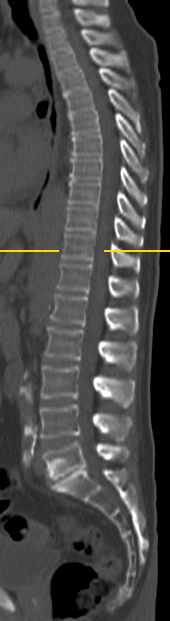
Sagittal CT along the spine; the yellow line, broken over the vertebra, marks the level of the next picture.
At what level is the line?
The line runs through the body of T11.
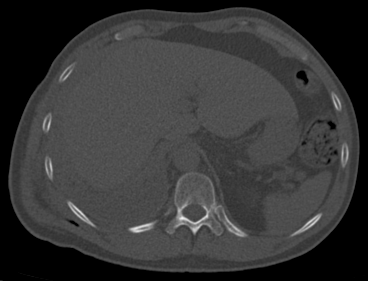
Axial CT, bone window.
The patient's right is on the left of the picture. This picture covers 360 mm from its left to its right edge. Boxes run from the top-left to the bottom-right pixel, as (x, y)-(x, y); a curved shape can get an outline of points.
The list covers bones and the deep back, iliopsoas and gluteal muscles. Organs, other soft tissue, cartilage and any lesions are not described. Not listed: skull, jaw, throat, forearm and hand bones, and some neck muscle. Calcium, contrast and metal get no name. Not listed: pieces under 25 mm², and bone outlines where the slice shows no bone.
Structures:
- T11 vertebra: (166, 172)-(222, 235)
- Left 8th rib: (332, 92)-(339, 111)
- Left 9th rib: (341, 143)-(347, 167)
- Left 10th rib: (291, 213)-(320, 236)
- Left 11th rib: (217, 207)-(245, 235)
- Right 7th rib: (59, 64)-(74, 82)
- Right 8th rib: (43, 113)-(50, 132)
- Right 9th rib: (45, 157)-(52, 180)
- Right 10th rib: (69, 202)-(95, 226)
- Right 11th rib: (130, 223)-(155, 231) and (167, 208)-(172, 213)
- Left deep back muscles: (199, 231)-(264, 258)
- Right deep back muscles: (117, 229)-(189, 255)